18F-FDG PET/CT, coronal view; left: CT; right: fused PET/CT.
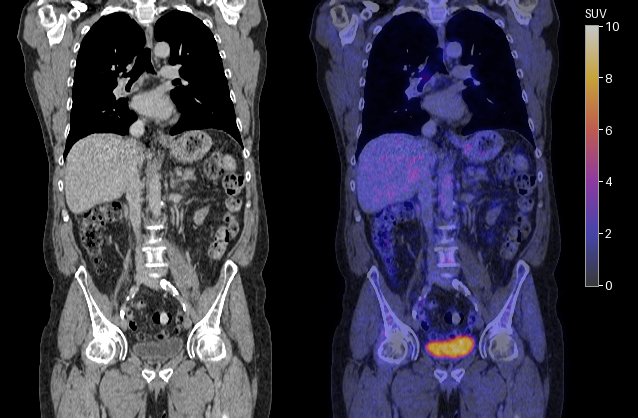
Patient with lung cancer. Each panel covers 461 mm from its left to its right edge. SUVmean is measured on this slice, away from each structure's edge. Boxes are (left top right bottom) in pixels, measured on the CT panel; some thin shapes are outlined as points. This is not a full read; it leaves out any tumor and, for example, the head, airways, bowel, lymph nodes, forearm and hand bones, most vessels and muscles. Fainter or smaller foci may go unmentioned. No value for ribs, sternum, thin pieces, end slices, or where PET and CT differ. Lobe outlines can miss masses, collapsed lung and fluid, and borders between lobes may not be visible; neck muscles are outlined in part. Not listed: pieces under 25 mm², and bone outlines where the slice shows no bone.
The plane lies in the middle of the trunk.
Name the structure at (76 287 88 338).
Right gluteus minimus, SUVmean about 1.1.
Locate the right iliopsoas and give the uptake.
At (87 277 119 325) and (87 367 98 383); SUVmean about 1.1.
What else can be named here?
Right ilium and acetabulum: outline 79,266 84,268 87,290 91,294 98,310 107,321 119,328 126,341 127,351 123,359 120,359 120,351 116,346 114,348 109,340 95,338 93,335 92,319 90,318 87,300 75,276; SUVmean about 1.7
Left atrium: (134 90 171 119); SUVmean about 1.3, below the liver
Right clavicle: (72 0 86 12)
Right middle lobe: (106 90 111 91)
Left humerus: (223 0 244 12); SUVmean about 0.3
Left gluteus minimus: (222 296 235 342); SUVmean about 1.1
Left iliopsoas: (170 247 223 321) and (212 366 220 378); SUVmean about 0.8
Right common iliac vein: (134 270 143 282)
Right iliac artery: (127 285 138 299) and (120 306 124 318)
Liver: (64 133 127 213) and (137 148 143 168); SUVmean about 2.2
Aorta: (148 174 161 216) and (154 43 169 55); SUVmean about 2.0, similar to the liver
Right lower lobe: (64 90 135 156); SUVmean about 0.4, well below the liver
Right upper lobe: (73 13 143 98); SUVmean about 0.4, well below the liver
Right ribs: (101 6 119 14) and (81 26 88 33) and (73 43 79 51) and (71 60 75 66) and (68 77 72 85) and (67 97 72 110) and (64 124 69 138) and (59 156 62 164) and (59 182 61 190) and (62 214 67 220)
Left lower lobe: (170 77 241 145); SUVmean about 0.3, well below the liver
Stomach: (164 131 211 162); SUVmean about 1.9, similar to the liver
Right pubic bone: (142 369 154 381); SUVmean about 1.8
Left iliac vein: (143 276 159 288); SUVmean about 1.6, below the liver
Left scapula: (204 0 238 23); SUVmean about 1.1
Left pubic bone: (159 367 171 381); SUVmean about 2.0
Right femur: (85 336 114 363); SUVmean about 1.1
Right humerus: (38 4 56 29); SUVmean about 0.4
Portal and splenic vein: (176 171 180 175)
Left ribs: (178 6 191 12) and (156 7 159 12) and (203 21 211 27) and (214 34 220 42) and (219 51 225 59) and (225 69 229 78) and (229 90 234 102) and (236 118 241 130) and (243 150 248 158) and (247 172 249 181)
Spleen: (223 156 235 170); SUVmean about 1.5, below the liver
Left upper lobe: (154 11 225 106); SUVmean about 0.4, well below the liver
Left femur: (196 336 225 361) and (222 414 226 417); SUVmean about 0.7
Pulmonary artery: (160 66 178 78); SUVmean about 1.3, below the liver
Left gluteus medius: (230 276 249 342); SUVmean about 1.4
Right scapula: outline 73,6 79,11 77,18 66,21 59,42 50,46 47,30 56,23 60,13 67,15 and (37 0 51 6); SUVmean about 1.3
Vertebrae (parts of four levels): (134 0 154 6) and (136 6 153 21) and (148 225 161 228) and (149 238 155 241) and (143 247 166 265); SUVmean about 2.1
Left adrenal gland: (169 172 181 188)
Left iliac artery: (160 279 178 297) and (181 298 188 314)
Inferior vena cava: (125 120 143 265); SUVmean about 1.8, below the liver
Left external iliac vein: (183 315 191 327)
Right iliac vein: (120 319 126 329)
Pancreas: (181 171 194 181); SUVmean about 1.3, below the liver
Right gluteus medius: (57 281 76 346); SUVmean about 1.0
Urinary bladder: (133 337 181 359); peak SUV 9.2 in this picture
Left ilium and acetabulum: outline 228,259 235,264 236,271 225,291 217,324 219,333 206,335 199,342 195,342 192,347 194,355 190,357 187,351 187,339 193,326 204,318 222,290 225,278 225,264; SUVmean about 1.8
Focal uptake in the right lung field, at (133 77 136 78): peak SUV 2.9 in this picture.